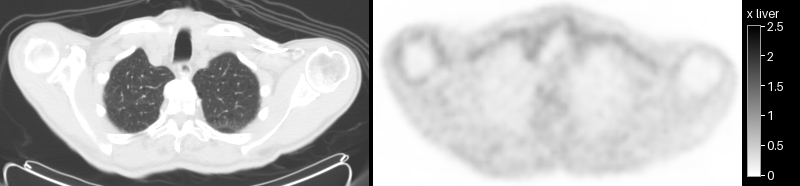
FDG PET/CT, axial view (lung window); left: CT; right: PET, darker meaning more uptake.
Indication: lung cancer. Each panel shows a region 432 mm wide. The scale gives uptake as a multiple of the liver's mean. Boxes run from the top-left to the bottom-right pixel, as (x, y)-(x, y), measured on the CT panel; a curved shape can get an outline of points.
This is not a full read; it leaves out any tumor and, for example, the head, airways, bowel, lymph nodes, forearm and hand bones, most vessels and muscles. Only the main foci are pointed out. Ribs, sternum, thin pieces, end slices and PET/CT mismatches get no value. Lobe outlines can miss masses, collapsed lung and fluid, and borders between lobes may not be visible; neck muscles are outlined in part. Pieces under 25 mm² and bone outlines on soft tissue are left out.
Chest.
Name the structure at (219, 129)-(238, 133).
Left lower lobe.
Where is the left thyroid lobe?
At (188, 20)-(205, 49).
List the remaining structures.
Left scapula: outline (302, 74) (318, 94) (307, 103) (292, 107) (271, 134) (243, 152) (244, 145) (261, 139) (283, 118); mean uptake 0.3 times the liver's
Right ribs: (116, 44)-(136, 60) and (98, 73)-(107, 83) and (97, 105)-(104, 116) and outline (162, 112) (165, 114) (164, 122) (147, 135) (126, 143) (118, 143) (110, 135) (140, 134) (156, 122)
Right thyroid lobe: (175, 21)-(187, 27) and (170, 35)-(173, 41)
Right clavicle: (121, 21)-(160, 33)
Right upper lobe: (103, 48)-(174, 133); mean uptake 0.2 times the liver's
Right deep back muscles: (149, 134)-(174, 153); mean uptake 0.4 times the liver's
Vertebrae (parts of three levels): (169, 79)-(194, 93) and (166, 91)-(194, 113) and (152, 120)-(176, 138) and (181, 121)-(207, 140) and (175, 140)-(179, 150); mean uptake 0.6 times the liver's
Left humerus: (305, 47)-(349, 92); mean uptake 0.1 times the liver's
Right scapula: outline (73, 46) (84, 53) (84, 66) (74, 86) (75, 104) (93, 132) (104, 142) (110, 142) (108, 153) (92, 140) (83, 127) (61, 85) (57, 81) (48, 80) (56, 64) (71, 54); mean uptake 0.4 times the liver's
Left ribs: (237, 53)-(255, 70) and (260, 86)-(268, 96) and (196, 99)-(199, 107) and (259, 108)-(266, 119) and outline (195, 120) (201, 121) (220, 134) (247, 134) (247, 136) (239, 143) (208, 136)
Right humerus: (25, 39)-(58, 72); mean uptake 0.2 times the liver's
Left deep back muscles: (182, 135)-(202, 152); mean uptake 0.5 times the liver's
Left upper lobe: (193, 52)-(261, 130); mean uptake 0.2 times the liver's
Left clavicle: (209, 25)-(242, 35)